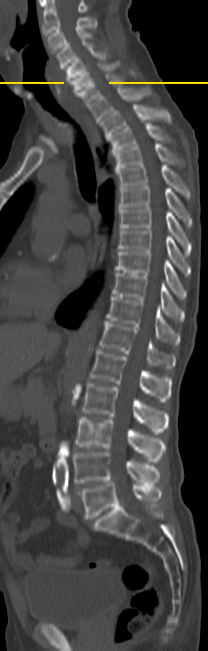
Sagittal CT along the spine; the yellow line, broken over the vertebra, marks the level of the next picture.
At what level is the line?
The slice is at C6.
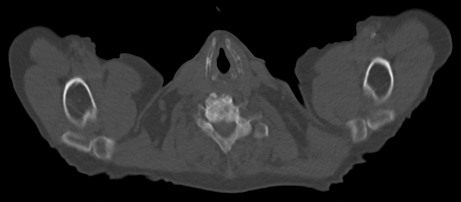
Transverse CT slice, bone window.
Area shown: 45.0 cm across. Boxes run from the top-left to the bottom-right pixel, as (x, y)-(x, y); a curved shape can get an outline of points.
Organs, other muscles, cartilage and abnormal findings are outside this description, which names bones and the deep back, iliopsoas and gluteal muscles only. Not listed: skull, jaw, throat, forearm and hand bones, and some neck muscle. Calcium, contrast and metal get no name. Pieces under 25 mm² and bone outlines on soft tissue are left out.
Structures:
- C6 vertebra: (198, 94)-(246, 121)
- Part of C7: outline (236, 110) (242, 119) (256, 114) (261, 118) (252, 119) (249, 133) (235, 139) (225, 153) (195, 119) (204, 120) (219, 136) (228, 137) (235, 130) (236, 122) (225, 119)
- Part of T1: (255, 125)-(267, 138)
- Left clavicle: (344, 120)-(366, 140)
- Right clavicle: (92, 137)-(116, 158)
- Left humerus: (363, 56)-(393, 106)
- Right humerus: (63, 76)-(98, 131)
- Left scapula: (365, 106)-(394, 129)
- Right scapula: (60, 130)-(92, 151)
- Left deep back muscles (part): (232, 137)-(265, 168)
- Right deep back muscles (part): (181, 135)-(217, 167)